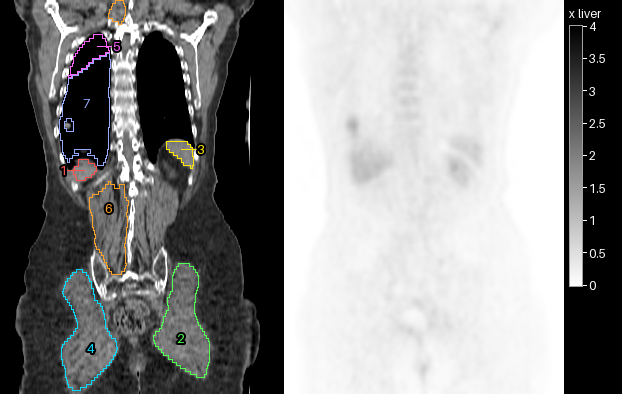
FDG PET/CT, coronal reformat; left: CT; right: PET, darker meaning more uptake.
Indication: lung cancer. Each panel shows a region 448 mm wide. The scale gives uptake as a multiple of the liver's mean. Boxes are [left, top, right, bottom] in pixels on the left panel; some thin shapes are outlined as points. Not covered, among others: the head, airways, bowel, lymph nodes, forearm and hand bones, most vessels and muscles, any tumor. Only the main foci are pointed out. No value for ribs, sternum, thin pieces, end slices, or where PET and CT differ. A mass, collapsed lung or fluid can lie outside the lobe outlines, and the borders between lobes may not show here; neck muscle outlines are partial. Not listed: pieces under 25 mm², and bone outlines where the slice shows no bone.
The plane lies in the back part of the trunk.
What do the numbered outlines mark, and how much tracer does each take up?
1: liver
2: left gluteus maximus, about 0.2 x liver
3: spleen, about 0.6 x liver
4: right gluteus maximus, about 0.2 x liver
5: upper lobe of the right lung, about 0.3 x liver
6: right paraspinal muscles, about 0.3 x liver
7: lower lobe of the right lung, about 0.3 x liver
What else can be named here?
Left kidney: [169, 169, 174, 177]
Lower lobe of the left lung: [137, 50, 193, 162]; about 0.3 x liver
Upper lobe of the left lung: [142, 31, 180, 71]; about 0.2 x liver
Left paraspinal muscles: [133, 184, 174, 271] and [133, 0, 148, 21]; about 0.3 x liver
Left iliac bone: [152, 247, 166, 290]; about 0.3 x liver
Right iliac bone: [91, 253, 106, 293]; about 0.3 x liver
Sacrum: [104, 272, 160, 299]; about 0.3 x liver
Left scapula: outline 205,13 216,13 216,18 212,24 206,25 201,40 198,41 196,47 198,90 200,94 200,105 196,108 196,53 188,40 182,40 182,34 193,34 197,28 200,28 203,24; about 0.3 x liver
Right scapula: outline 48,0 54,0 54,2 57,3 59,18 62,22 64,22 66,27 76,28 76,30 72,30 71,33 68,33 67,37 65,37 62,41 58,53 57,71 53,78 53,87 55,91 53,96 50,96 51,81 56,68 56,59 61,40 61,34 59,28 56,27 56,22 52,18 51,13 48,12 47,8 45,8 45,3 47,3; about 0.3 x liver
Vertebrae (parts of 17 levels): [128, 3, 132, 8] and [125, 13, 132, 24] and [108, 19, 146, 37] and [114, 34, 121, 43] and [130, 34, 135, 43] and [115, 50, 132, 65] and [114, 66, 132, 80] and [114, 78, 132, 93] and [114, 94, 133, 108] and [114, 106, 135, 121] and [116, 122, 136, 137] and [132, 138, 138, 149] and [117, 141, 121, 152] and [117, 153, 128, 180] and [133, 153, 141, 177] and [139, 172, 152, 183] and [117, 175, 122, 183] and [128, 181, 137, 196] and [145, 191, 146, 196] and [130, 200, 134, 215] and [129, 216, 132, 237] and [128, 235, 131, 249] and [128, 250, 131, 262]; about 0.6 x liver
Right ribs: [106, 31, 112, 40] and [72, 38, 83, 46] and [111, 47, 116, 52] and [66, 53, 72, 62] and [112, 59, 115, 68] and [62, 69, 67, 77] and [60, 88, 65, 96] and [110, 91, 112, 96] and [56, 106, 61, 115] and [113, 122, 115, 130] and [54, 128, 58, 137] and [111, 144, 116, 149] and [59, 153, 63, 162] and [93, 175, 105, 187] and [72, 181, 76, 190]
Left ribs: [149, 22, 172, 33] and [137, 38, 143, 43] and [176, 47, 182, 55] and [133, 47, 137, 55] and [181, 63, 186, 68] and [133, 63, 135, 68] and [183, 75, 189, 83] and [185, 91, 190, 99] and [188, 106, 193, 115] and [136, 122, 138, 127] and [192, 125, 195, 137] and [139, 141, 142, 146] and [194, 150, 198, 158] and [144, 159, 152, 168] and [189, 175, 192, 183]